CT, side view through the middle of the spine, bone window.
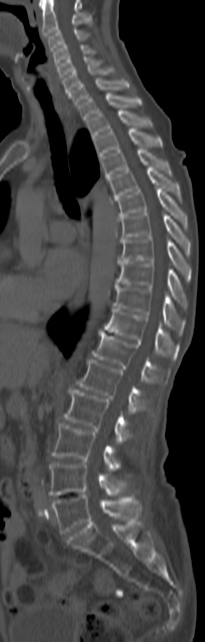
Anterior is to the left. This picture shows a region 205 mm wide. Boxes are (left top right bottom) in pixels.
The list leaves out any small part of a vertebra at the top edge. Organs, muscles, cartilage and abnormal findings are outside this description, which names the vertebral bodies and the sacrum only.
C2 at (42 0 58 35) (only partly shown). C3: (49 35 62 46). C4: (54 48 68 60). C5: (59 63 71 73). C6 at (63 76 78 88). C7 at (69 87 86 100). The T1 vertebra is at (80 102 96 116). T2: (87 116 107 133). The T3 vertebra is at (95 134 118 152). T4 at (101 153 125 173). T5 at (109 173 135 195). T6 at (119 194 144 214). T7: (122 216 149 236). T8 at (123 240 152 260). The T9 vertebra is at (120 262 153 284). The T10 vertebra is at (116 288 151 312). T11: (106 312 144 338). T12 at (97 336 135 365). L1 at (81 361 121 394). The L2 vertebra is at (67 391 107 427). L3 at (54 426 94 458). L4: (51 463 86 494). L5 at (54 497 88 530). The sacrum and coccyx are at (66 519 180 632).